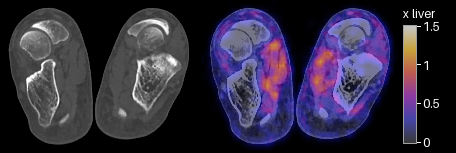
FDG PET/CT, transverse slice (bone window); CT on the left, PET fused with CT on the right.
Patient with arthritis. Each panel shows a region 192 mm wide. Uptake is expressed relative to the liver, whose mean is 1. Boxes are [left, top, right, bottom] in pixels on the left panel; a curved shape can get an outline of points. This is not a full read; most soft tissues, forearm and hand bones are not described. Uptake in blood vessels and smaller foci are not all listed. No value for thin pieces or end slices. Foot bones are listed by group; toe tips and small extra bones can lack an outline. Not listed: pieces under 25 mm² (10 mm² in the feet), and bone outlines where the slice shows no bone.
The slice passes through the ankles or feet.
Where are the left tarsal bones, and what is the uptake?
At [128, 19, 178, 117] and [116, 106, 129, 119]; mean uptake 0.1 times the liver's.
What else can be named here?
Right tarsal bones: [19, 20, 67, 127] and [58, 112, 70, 125]; mean uptake 0.1 times the liver's
Focal uptake in the right ankle or foot, next to the right tarsal bones, at [62, 79, 69, 89]: peak uptake 1.1 times the liver's mean. Blood vessels and other physiologic uptake can look like this, as can disease.